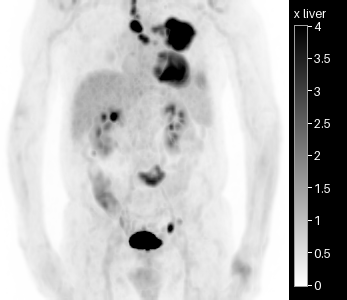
FDG PET maximum intensity projection (MIP), anterior view, shoulders to thighs, in inverted gray scale.
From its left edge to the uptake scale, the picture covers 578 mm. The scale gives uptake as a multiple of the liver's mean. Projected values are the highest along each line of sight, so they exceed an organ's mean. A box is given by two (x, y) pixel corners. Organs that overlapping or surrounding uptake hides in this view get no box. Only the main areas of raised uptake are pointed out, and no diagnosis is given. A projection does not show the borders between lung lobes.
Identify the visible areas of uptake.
The heart is at (120, 43)-(192, 93), peak above 4 times the liver's mean, the top of the scale. Liver (71, 68)-(157, 143): projected value about 1.1 x the liver's mean. The spleen is at (159, 74)-(211, 130), projected value about 0.9 x the liver's mean. Left kidney, (155, 94)-(192, 155), peak uptake 3.1 times the liver's mean. Right kidney (87, 99)-(128, 160): peak above 4 times the liver's mean, the top of the scale. Urinary bladder (127, 229)-(164, 253): peak above 4 times the liver's mean, the top of the scale.
An area of increased uptake lies in the chest, near the midline, covering (128, 0)-(144, 34); peak above 4 times the liver's mean, the top of the scale. Increased uptake in the left lung field, in or next to the left lower lobe covers (149, 17)-(197, 52) (peak above 4 times the liver's mean, the top of the scale). A focus of increased uptake lies in the chest, near the midline, at (136, 32)-(152, 45); peak above 4 times the liver's mean, the top of the scale. Focal uptake over the spine, at (139, 167)-(164, 185): peak uptake 3.7 times the liver's mean. There is a focus of increased uptake over the left lower lobe (peak uptake 1.6 times the liver's mean), at (196, 74)-(204, 85). At the edge of a vertebra, degenerative change or muscle can take up FDG; infection, inflammation or a tumor can look the same.
Further increased uptake at (101, 199)-(107, 208) (peak uptake 2.3 times the liver's mean) lies outside the named organs, though on this projection it may overlap them. There is also increased uptake at (166, 222)-(174, 233) on this projection (peak above 4 times the liver's mean, the top of the scale).